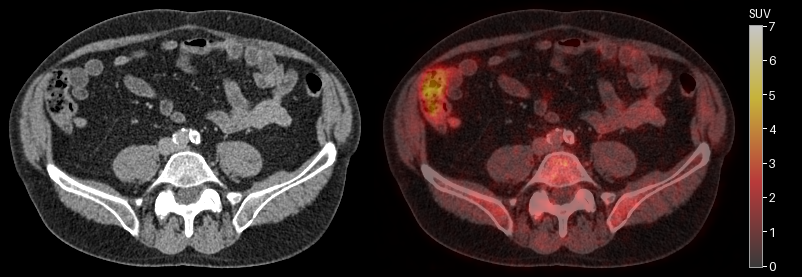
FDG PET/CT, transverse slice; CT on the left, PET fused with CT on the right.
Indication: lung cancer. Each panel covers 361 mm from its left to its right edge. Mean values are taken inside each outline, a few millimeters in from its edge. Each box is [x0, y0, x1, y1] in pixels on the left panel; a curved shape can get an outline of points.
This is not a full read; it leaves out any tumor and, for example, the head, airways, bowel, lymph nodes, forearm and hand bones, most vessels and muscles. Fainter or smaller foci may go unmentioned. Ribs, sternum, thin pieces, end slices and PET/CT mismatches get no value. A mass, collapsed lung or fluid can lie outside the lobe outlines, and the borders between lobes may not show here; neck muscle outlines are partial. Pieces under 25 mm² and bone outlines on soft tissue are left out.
The slice passes through the pelvis.
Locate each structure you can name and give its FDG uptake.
Left common iliac artery: [189, 130, 202, 143]. The right common iliac artery is at [172, 129, 188, 143]. Left common iliac vein: [175, 144, 191, 151]. The right common iliac vein is at [158, 138, 173, 154]. The left deep back muscles are at [197, 215, 233, 251], SUVmean about 0.8. The right deep back muscles are at [143, 213, 182, 251], SUVmean about 0.9. The left gluteus medius is at outline 326,169 330,170 330,177 310,203 277,222 257,222 258,213 264,207, SUVmean about 0.8. Right gluteus medius, outline 55,186 99,204 113,215 116,222 106,225 74,211 58,200, SUVmean about 0.8. Left psoas, [217, 141, 259, 174], SUVmean about 0.9. Left iliacus at [251, 175, 282, 189]. Right psoas [115, 146, 157, 180]: SUVmean about 0.8. Right iliacus at [94, 183, 113, 191]. Left ilium outline 329,141 336,152 330,165 310,179 272,197 260,207 250,225 239,232 235,229 232,221 244,198 297,177: SUVmean about 1.7. Right ilium outline 49,163 77,183 127,201 137,220 137,236 124,228 110,209 55,182 47,171: SUVmean about 1.6. Sacrum: [226, 192, 240, 203]. Vertebra [149, 152, 217, 189] and outline 168,195 178,206 196,204 205,195 213,203 214,211 211,208 200,209 193,217 190,236 186,236 182,214 174,211 161,214 161,204: SUVmean about 2.2.
There is increased uptake outside the named organs at [50, 80, 65, 97] (peak SUV 4.7 in this picture).